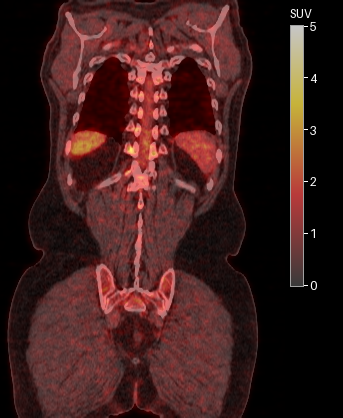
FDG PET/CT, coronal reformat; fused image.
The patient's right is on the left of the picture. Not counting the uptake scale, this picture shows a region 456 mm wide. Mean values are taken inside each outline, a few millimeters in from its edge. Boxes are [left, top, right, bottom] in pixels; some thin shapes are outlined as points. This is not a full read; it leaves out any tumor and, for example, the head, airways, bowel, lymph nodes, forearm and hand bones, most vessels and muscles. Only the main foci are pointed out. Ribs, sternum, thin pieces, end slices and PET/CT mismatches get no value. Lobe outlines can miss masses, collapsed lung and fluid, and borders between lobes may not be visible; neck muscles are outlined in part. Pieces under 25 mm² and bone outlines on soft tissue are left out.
The plane lies in the back part of the trunk.
Liver, [71, 133, 104, 153], SUVmean 2.6. The left lower lobe is at [168, 58, 213, 134], SUVmean 0.6. Right lower lobe, [75, 58, 128, 141], SUVmean 0.7. The spleen is at [176, 131, 215, 173], SUVmean 1.8. Left deep back muscles, [141, 176, 188, 288] and [154, 26, 173, 59], SUVmean 0.6. Right deep back muscles, [90, 186, 136, 286] and [128, 28, 147, 57], SUVmean 0.7. Left gluteus maximus, [150, 274, 227, 417], SUVmean 0.7. Right gluteus maximus, [32, 268, 121, 417], SUVmean 0.7. Left ilium, [159, 268, 174, 308], SUVmean 1.6. The right ilium is at [96, 262, 114, 305], SUVmean 1.6. The sacrum is at outline 135,277 137,277 137,286 140,289 148,292 156,291 160,299 163,300 165,313 163,316 159,314 153,302 137,290 129,291 128,297 139,298 145,306 144,310 127,310 124,304 129,298 123,297 108,312 104,312 107,298 117,291 122,291 124,287 125,289 133,287, SUVmean 1.5. Left scapula, outline 225,6 227,6 227,10 224,18 219,27 216,28 213,37 213,53 218,64 218,74 214,65 210,34 206,31 205,33 197,31 187,24 188,22 192,26 196,24 196,27 201,30 211,28 218,20, SUVmean 1.0. The right scapula is at outline 67,11 70,13 75,29 83,36 96,36 105,26 105,31 102,32 102,35 96,38 86,38 83,41 80,68 77,73 75,87 73,87 73,73 78,63 81,43 68,21. Vertebrae (parts of 15 levels), [148, 28, 151, 35] and [150, 41, 152, 48] and [167, 47, 173, 51] and [146, 52, 154, 61] and [131, 60, 169, 74] and [136, 73, 145, 83] and [152, 73, 161, 83] and [138, 92, 142, 100] and [154, 92, 158, 102] and [137, 107, 142, 117] and [153, 109, 157, 119] and [134, 124, 140, 136] and [152, 126, 157, 138] and [131, 141, 138, 156] and [148, 142, 157, 158] and [125, 161, 147, 190] and [148, 161, 155, 177] and [127, 182, 131, 190] and [152, 186, 155, 190] and [137, 193, 142, 207] and [138, 214, 141, 231] and [134, 232, 141, 248] and [134, 249, 139, 263] and [135, 264, 138, 275], SUVmean 1.8. Right ribs: [103, 45, 109, 50] and [117, 54, 130, 63] and [89, 56, 103, 66] and [128, 69, 135, 80] and [84, 73, 92, 83] and [131, 86, 137, 98] and [78, 94, 83, 104] and [130, 103, 136, 113] and [73, 112, 78, 125] and [126, 122, 133, 130] and [66, 141, 69, 153] and [124, 142, 130, 153] and [68, 174, 70, 185] and [99, 174, 119, 186]. The left ribs are at [190, 45, 201, 51] and [170, 56, 182, 66] and [197, 58, 210, 68] and [164, 71, 170, 80] and [207, 79, 213, 89] and [159, 90, 166, 98] and [211, 99, 216, 110] and [159, 105, 165, 115] and [215, 120, 220, 134] and [159, 126, 167, 134] and [159, 144, 166, 153] and [216, 148, 220, 162] and [176, 178, 194, 190] and [207, 180, 212, 188].